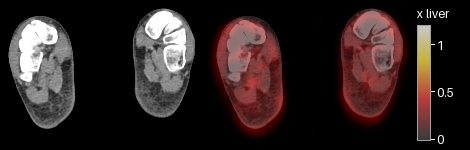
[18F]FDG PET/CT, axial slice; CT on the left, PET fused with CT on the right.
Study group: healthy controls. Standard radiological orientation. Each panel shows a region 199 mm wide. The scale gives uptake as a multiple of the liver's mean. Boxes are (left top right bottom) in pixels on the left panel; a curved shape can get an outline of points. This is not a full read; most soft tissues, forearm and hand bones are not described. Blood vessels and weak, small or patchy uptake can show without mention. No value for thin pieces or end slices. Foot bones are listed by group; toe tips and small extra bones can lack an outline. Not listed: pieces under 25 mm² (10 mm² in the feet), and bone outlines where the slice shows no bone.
Ankle or foot level.
| Structure | Location | Uptake |
|---|---|---|
| left tarsal bones | (146 11 185 69) | mean uptake 0.1 times the liver's |
| right tarsal bones | (19 20 57 81) | mean uptake 0.1 times the liver's |